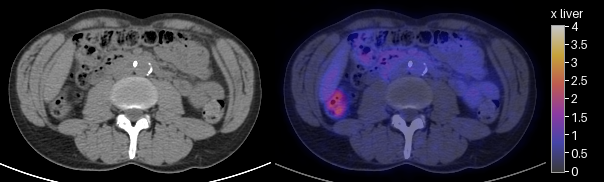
PET/CT with FDG, transverse slice; CT on the left, PET fused with CT on the right.
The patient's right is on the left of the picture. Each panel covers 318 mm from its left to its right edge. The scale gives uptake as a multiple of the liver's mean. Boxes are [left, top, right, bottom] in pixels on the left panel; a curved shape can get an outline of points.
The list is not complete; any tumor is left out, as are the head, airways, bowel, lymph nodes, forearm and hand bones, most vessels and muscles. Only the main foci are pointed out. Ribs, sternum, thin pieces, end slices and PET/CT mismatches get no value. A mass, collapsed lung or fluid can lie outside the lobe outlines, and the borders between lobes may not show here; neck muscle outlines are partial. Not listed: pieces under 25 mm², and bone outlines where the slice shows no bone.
The slice passes through the abdomen.
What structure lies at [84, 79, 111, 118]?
Right psoas muscle, about 0.3 x liver.
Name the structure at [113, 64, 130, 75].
IVC.
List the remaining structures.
Left paraspinal muscles: [139, 125, 188, 162]; about 0.3 x liver
Vertebrae (parts of two levels): [116, 115, 123, 123] and outline 123,118 127,119 133,128 141,119 147,123 147,127 141,128 137,132 135,150 131,158 129,156 130,136 126,130 120,127
Right paraspinal muscles: [77, 128, 127, 161]; about 0.4 x liver
Left psoas muscle: [158, 82, 181, 115]; about 0.3 x liver
Aorta: [134, 60, 151, 75]
Liver: [42, 39, 74, 100]; mean uptake on this slice 0.8 times the whole liver's mean
Further areas of uptake in the abdomen or pelvis: [61, 94, 65, 99] and [61, 108, 65, 112]; highest among them: up to 2.1 x liver.